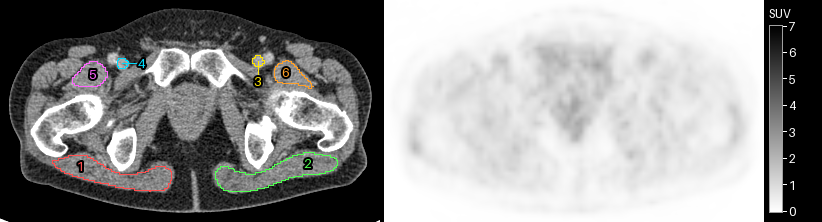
18F-FDG PET/CT, axial view; left: CT; right: PET, darker meaning more uptake.
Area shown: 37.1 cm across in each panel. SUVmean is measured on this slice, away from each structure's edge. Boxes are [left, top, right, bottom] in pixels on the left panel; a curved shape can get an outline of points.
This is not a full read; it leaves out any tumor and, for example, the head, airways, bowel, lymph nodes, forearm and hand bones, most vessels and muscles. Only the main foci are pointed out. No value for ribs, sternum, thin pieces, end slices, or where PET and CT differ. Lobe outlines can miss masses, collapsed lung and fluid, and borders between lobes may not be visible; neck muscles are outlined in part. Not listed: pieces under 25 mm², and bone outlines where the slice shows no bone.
Pelvis.
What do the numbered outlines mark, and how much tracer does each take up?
1: right gluteus maximus, mean SUV 0.6
2: left gluteus maximus, mean SUV 0.6
3: left femoral vein
4: right femoral vein
5: right iliopsoas muscle, mean SUV 1.0
6: left iliopsoas muscle, mean SUV 0.9
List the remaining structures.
Left femoral artery: [265, 52, 273, 63]
Right femoral artery: [108, 54, 117, 63]
Left pubis: [191, 49, 240, 86]; mean SUV 1.8
Left ischium: [245, 120, 274, 168]; mean SUV 0.8
Right pubis: [146, 49, 188, 86]; mean SUV 1.8
Right ischium: [108, 127, 136, 170]; mean SUV 1.0
Left femur: [276, 91, 352, 151]; mean SUV 0.5
Right femur: [31, 94, 101, 156]; mean SUV 0.6